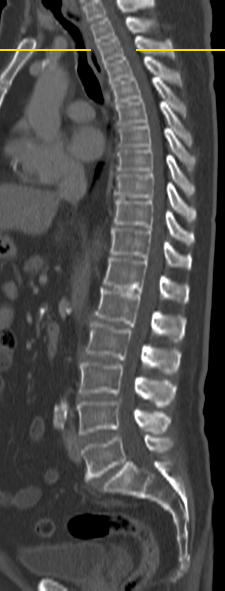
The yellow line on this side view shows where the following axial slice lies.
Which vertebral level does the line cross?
The line crosses the T3 vertebral body.
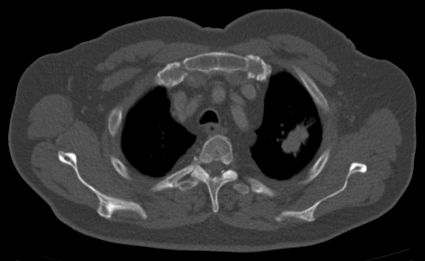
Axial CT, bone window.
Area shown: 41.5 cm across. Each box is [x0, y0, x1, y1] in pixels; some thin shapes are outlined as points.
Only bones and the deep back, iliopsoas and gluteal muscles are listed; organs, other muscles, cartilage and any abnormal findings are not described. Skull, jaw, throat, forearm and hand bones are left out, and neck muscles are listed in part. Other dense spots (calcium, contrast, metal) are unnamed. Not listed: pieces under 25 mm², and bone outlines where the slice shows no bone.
T3: [200, 135, 231, 164] and outline 206,173 211,178 223,173 224,175 236,173 236,178 221,184 217,190 217,211 212,209 208,185 194,175 202,176. Part of T4 at [178, 181, 196, 189] and [234, 184, 248, 192] and [192, 167, 205, 175] and [224, 170, 234, 174]. Left rib 2 at outline 300,71 313,82 320,94 324,96 328,109 321,107 314,100 298,74. The left rib 3 is at [303, 150, 328, 183]. Left rib 4: [246, 177, 273, 196]. The right rib 1 is at [154, 70, 170, 86]. The right rib 2 is at [109, 110, 120, 135]. Right rib 3 at [112, 158, 130, 178]. Right rib 4 at outline 195,156 198,159 197,165 175,186 154,189 155,185 189,165. The sternum is at [184, 51, 247, 72]. Left scapula: outline 353,162 365,164 366,171 353,173 343,190 321,201 311,220 294,217 278,219 285,211 302,211 339,190. The right scapula is at outline 60,151 74,153 78,172 85,182 103,194 137,204 145,216 134,211 116,211 110,217 101,215 98,197 78,179 71,166 59,160. The left paraspinal muscles are at [220, 187, 251, 212]. The right paraspinal muscles are at [172, 185, 207, 212].